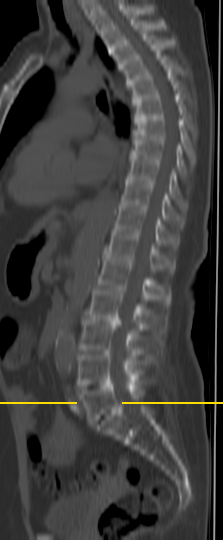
Sagittal CT along the spine; the yellow line, broken over the vertebra, marks the level of the next picture.
The slice is at L5.
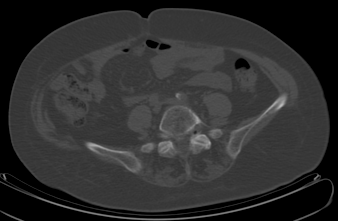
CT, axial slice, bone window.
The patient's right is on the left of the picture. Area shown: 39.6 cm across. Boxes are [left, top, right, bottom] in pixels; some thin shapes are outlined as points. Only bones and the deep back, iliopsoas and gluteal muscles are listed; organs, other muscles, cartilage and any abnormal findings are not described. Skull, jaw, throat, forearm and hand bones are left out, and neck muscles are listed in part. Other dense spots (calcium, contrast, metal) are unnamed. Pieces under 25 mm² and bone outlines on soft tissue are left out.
L5 vertebra at [159, 106, 201, 135] and [190, 141, 205, 153] and [162, 147, 175, 157]. Left ilium: outline 281,96 286,96 284,104 252,127 244,137 239,152 232,156 227,149 231,133 254,121. The right ilium is at outline 86,143 130,152 138,160 140,168 135,172 131,171 114,158 91,150. The sacrum is at [141, 143, 155, 152] and [158, 142, 171, 150] and [210, 130, 221, 137]. The left deep back muscles are at [194, 153, 227, 179]. Right deep back muscles at [143, 158, 184, 186]. The left gluteus medius is at [247, 120, 268, 141]. The right gluteus medius is at [99, 156, 116, 163]. Left psoas at [204, 94, 229, 122]. The right psoas is at [129, 106, 151, 133].